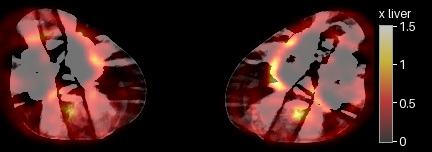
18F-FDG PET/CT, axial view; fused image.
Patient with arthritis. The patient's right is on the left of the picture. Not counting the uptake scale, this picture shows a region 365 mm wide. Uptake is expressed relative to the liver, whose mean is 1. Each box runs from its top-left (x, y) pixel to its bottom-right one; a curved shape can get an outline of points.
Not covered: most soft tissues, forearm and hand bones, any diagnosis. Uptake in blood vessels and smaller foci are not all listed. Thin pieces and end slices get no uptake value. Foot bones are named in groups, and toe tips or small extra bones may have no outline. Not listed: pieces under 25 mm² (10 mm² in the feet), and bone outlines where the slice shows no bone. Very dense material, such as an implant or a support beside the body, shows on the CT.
Level of the knees.
On this slice:
- Left femur: (267, 27) to (363, 112); mean uptake 0.1 times the liver's outside the foci
- Right femur: (12, 27) to (111, 102); mean uptake 0.1 times the liver's away from the focus
- Left patella: (338, 23) to (349, 29) and (321, 15) to (326, 22)
- Right patella: (27, 21) to (36, 33)
A focus of increased uptake lies at the edge of the left femur, at (269, 58) to (284, 89); peak uptake 1.4 times the liver's mean. Focal uptake in the left femur, at (285, 39) to (294, 45): peak uptake 1.2 times the liver's mean. There is a focus of increased uptake in the right femur (peak uptake 1.0 times the liver's mean), at (91, 56) to (101, 64). Blood vessels and other physiologic uptake can look like this, as can disease.